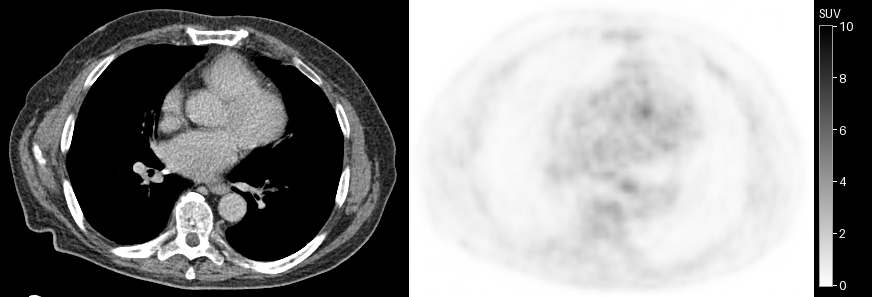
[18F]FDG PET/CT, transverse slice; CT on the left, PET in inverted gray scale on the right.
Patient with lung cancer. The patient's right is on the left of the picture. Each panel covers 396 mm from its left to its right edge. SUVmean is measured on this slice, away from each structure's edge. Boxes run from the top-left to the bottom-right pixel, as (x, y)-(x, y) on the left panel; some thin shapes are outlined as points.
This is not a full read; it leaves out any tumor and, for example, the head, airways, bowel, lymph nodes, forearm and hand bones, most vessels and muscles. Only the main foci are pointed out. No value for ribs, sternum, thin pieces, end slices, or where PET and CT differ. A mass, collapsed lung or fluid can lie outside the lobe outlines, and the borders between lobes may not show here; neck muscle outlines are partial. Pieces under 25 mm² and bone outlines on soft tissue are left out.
The slice passes through the chest.
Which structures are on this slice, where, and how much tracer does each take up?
| Structure | Location | Uptake |
|---|---|---|
| left lower lobe | (227, 140)-(343, 260) | SUVmean 0.4 |
| right lower lobe | (68, 117)-(189, 243) | SUVmean 0.4 |
| right middle lobe | (77, 60)-(193, 154) | SUVmean 0.6 |
| left upper lobe | outline (260, 58) (278, 61) (280, 66) (295, 67) (323, 92) (340, 127) (341, 140) (317, 140) (261, 171) (240, 168) (239, 164) (253, 150) (284, 140) (290, 123) (284, 94) (270, 75) (260, 68) (257, 63) | SUVmean 0.4 |
| right upper lobe | (111, 44)-(204, 66) | - |
| myocardium | (227, 86)-(287, 149) | SUVmean 2.1 |
| left atrium | (168, 129)-(236, 177) | SUVmean 2.1 |
| right atrium | (160, 86)-(183, 125) | SUVmean 1.4 |
| left ventricle | (242, 104)-(269, 129) and (225, 110)-(229, 123) | - |
| right ventricle | (200, 53)-(258, 99) | SUVmean 1.7 |
| aorta | (185, 92)-(221, 125) and (219, 192)-(246, 222) | SUVmean 1.9 |
| left deep back muscles | (196, 260)-(236, 279) | SUVmean 0.9 |
| right deep back muscles | (145, 257)-(186, 274) | SUVmean 1.0 |
| right scapula | (34, 146)-(44, 163) | - |
| sternum | (191, 30)-(238, 45) | - |
| vertebrae (parts of two levels) | (159, 192)-(223, 263) and (187, 267)-(193, 277) | SUVmean 2.1 |
| right ribs | (85, 57)-(112, 85) and (62, 117)-(73, 151) and outline (65, 183) (69, 184) (75, 195) (81, 210) (81, 222) (84, 230) (80, 228) (71, 213) (65, 196) (65, 187) (63, 186) and outline (173, 229) (174, 232) (149, 256) (123, 256) (114, 251) (120, 247) (135, 247) (149, 243) | - |
| left ribs | (297, 61)-(321, 85) and (336, 104)-(349, 136) and (336, 167)-(349, 206) and (213, 234)-(223, 244) and outline (321, 235) (323, 239) (306, 257) (278, 273) (259, 271) (234, 261) (244, 260) (253, 266) (254, 263) (283, 260) | - |
Focal uptake in the chest, left of the midline, at (214, 184)-(223, 190): peak SUV 3.9 in this picture.